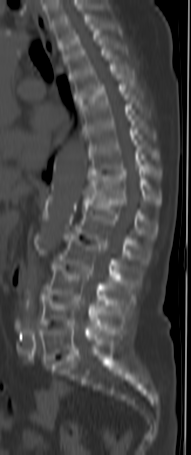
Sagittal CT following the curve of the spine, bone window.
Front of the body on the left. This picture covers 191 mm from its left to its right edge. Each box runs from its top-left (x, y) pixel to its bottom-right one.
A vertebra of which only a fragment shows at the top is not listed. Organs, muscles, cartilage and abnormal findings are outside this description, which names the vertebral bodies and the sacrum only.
[{"structure": "T2", "location": "(48, 9) to (65, 21)"}, {"structure": "T3", "location": "(54, 25) to (75, 44)"}, {"structure": "T4", "location": "(61, 40) to (82, 59)"}, {"structure": "T5", "location": "(68, 55) to (89, 74)"}, {"structure": "T6", "location": "(75, 74) to (100, 94)"}, {"structure": "T7", "location": "(77, 90) to (107, 109)"}, {"structure": "T8", "location": "(84, 110) to (113, 129)"}, {"structure": "T9", "location": "(89, 130) to (117, 149)"}, {"structure": "T10", "location": "(91, 150) to (122, 174)"}, {"structure": "T11", "location": "(89, 175) to (124, 199)"}, {"structure": "T12", "location": "(87, 195) to (121, 214)"}, {"structure": "L1", "location": "(77, 215) to (113, 246)"}, {"structure": "L2", "location": "(63, 235) to (99, 269)"}, {"structure": "L3", "location": "(48, 268) to (85, 296)"}, {"structure": "L4", "location": "(43, 300) to (74, 324)"}, {"structure": "L5", "location": "(41, 329) to (74, 359)"}, {"structure": "sacrum and coccyx", "location": "(52, 345) to (157, 444)"}]